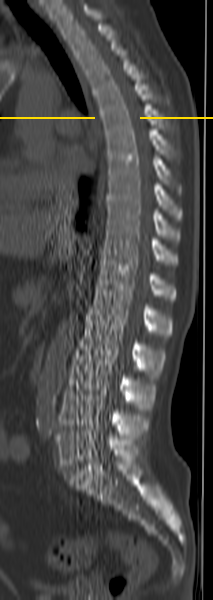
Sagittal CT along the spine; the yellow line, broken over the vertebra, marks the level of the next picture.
The line crosses the T6 vertebral body.
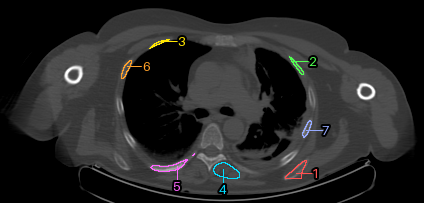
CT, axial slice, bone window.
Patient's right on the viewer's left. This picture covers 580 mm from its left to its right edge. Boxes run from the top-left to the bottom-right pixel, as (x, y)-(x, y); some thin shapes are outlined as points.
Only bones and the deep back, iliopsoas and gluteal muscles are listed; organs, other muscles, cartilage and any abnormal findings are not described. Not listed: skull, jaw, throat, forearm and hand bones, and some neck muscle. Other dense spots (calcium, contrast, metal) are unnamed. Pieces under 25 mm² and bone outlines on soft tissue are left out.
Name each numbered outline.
1: left scapula
2: left 3rd rib
3: right 3rd rib
4: left deep back muscles
5: right 7th rib
6: right 4th rib
7: left 5th rib
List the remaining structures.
T6 vertebra: (200, 124)-(222, 149) and (197, 154)-(225, 169)
Left 4th rib: (308, 88)-(314, 107)
Left 6th rib: (280, 151)-(297, 165)
Left 7th rib: (239, 167)-(250, 172)
Right 5th rib: (117, 98)-(123, 114)
Right 6th rib: (124, 132)-(135, 148)
Sternum: (213, 35)-(237, 45)
Left humerus: (357, 82)-(375, 99)
Right humerus: (64, 65)-(83, 83)
Right scapula: (116, 154)-(128, 178)
Right deep back muscles: (183, 161)-(206, 177)